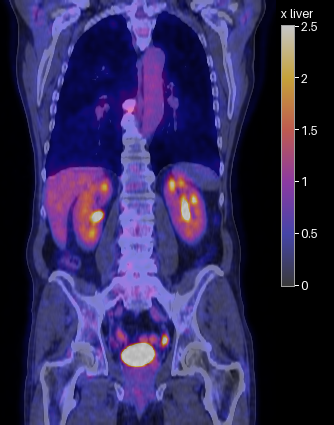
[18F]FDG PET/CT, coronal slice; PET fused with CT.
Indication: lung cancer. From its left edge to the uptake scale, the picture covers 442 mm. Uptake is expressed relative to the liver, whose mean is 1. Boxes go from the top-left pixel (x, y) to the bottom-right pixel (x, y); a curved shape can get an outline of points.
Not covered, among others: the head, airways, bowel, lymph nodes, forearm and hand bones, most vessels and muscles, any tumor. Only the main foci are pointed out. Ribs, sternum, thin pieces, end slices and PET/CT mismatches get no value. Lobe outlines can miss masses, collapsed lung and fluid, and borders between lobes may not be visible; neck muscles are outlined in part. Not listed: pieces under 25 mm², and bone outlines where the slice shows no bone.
The plane lies in the back part of the trunk.
[{"structure": "urinary bladder", "location": "(122, 347) to (153, 365)", "uptake": "peak above 2.5 times the liver's mean, the top of the scale"}, {"structure": "left kidney", "location": "(164, 178) to (206, 243)", "uptake": "mean uptake 1.3 times the liver's"}, {"structure": "right kidney", "location": "(73, 178) to (112, 249)", "uptake": "mean uptake 1.4 times the liver's"}, {"structure": "liver", "location": "(44, 169) to (102, 249)", "uptake": "here 1.1 times the whole liver's mean"}, {"structure": "left lower lobe", "location": "(150, 75) to (219, 174)", "uptake": "mean uptake 0.3 times the liver's"}, {"structure": "right lower lobe", "location": "(46, 69) to (136, 174)", "uptake": "mean uptake 0.4 times the liver's"}, {"structure": "right middle lobe", "location": "(57, 106) to (66, 115)"}, {"structure": "left upper lobe", "location": "(153, 12) to (211, 96)", "uptake": "mean uptake 0.3 times the liver's"}, {"structure": "right upper lobe", "location": "(58, 16) to (136, 105)", "uptake": "mean uptake 0.3 times the liver's"}, {"structure": "spleen", "location": "(173, 162) to (218, 190)", "uptake": "mean uptake 0.5 times the liver's"}, {"structure": "aorta", "location": "(143, 47) to (164, 133)", "uptake": "mean uptake 0.9 times the liver's"}, {"structure": "left deep back muscles", "location": "(148, 0) to (161, 5)"}, {"structure": "right deep back muscles", "location": "(115, 0) to (131, 5)"}, {"structure": "left gluteus medius", "location": "(208, 278) to (242, 355)", "uptake": "mean uptake 0.2 times the liver's"}, {"structure": "right gluteus medius", "location": "(35, 281) to (64, 361)", "uptake": "mean uptake 0.3 times the liver's"}, {"structure": "left gluteus minimus", "location": "outline (202, 300) (205, 300) (207, 330) (222, 350) (224, 358) (215, 355) (213, 347) (204, 340) (202, 331) (198, 327) (197, 309)", "uptake": "mean uptake 0.3 times the liver's"}, {"structure": "right gluteus minimus", "location": "outline (68, 306) (72, 306) (76, 312) (76, 333) (65, 352) (62, 352) (61, 355) (56, 355) (55, 358) (48, 358) (60, 346) (65, 336) (68, 327)", "uptake": "mean uptake 0.3 times the liver's"}, {"structure": "left psoas", "location": "(155, 197) to (176, 271)", "uptake": "mean uptake 0.3 times the liver's"}, {"structure": "left iliacus", "location": "(179, 275) to (192, 290)"}, {"structure": "right psoas", "location": "(96, 200) to (118, 277)", "uptake": "mean uptake 0.3 times the liver's"}, {"structure": "right iliacus", "location": "(79, 281) to (92, 293)"}, {"structure": "left ilium and acetabulum", "location": "(171, 266) to (223, 374)", "uptake": "mean uptake 0.4 times the liver's"}, {"structure": "left inferior pubic (ischiopubic) ramus and ischium", "location": "(156, 384) to (165, 399)"}, {"structure": "right ilium and acetabulum", "location": "outline (52, 272) (65, 272) (66, 275) (69, 275) (72, 278) (74, 290) (78, 294) (83, 294) (84, 297) (94, 297) (96, 294) (102, 309) (99, 333) (107, 362) (107, 374) (93, 374) (91, 371) (93, 359) (89, 352) (74, 352) (71, 344) (75, 340) (79, 319) (73, 303) (70, 302) (60, 284) (56, 283) (55, 280) (49, 280)", "uptake": "mean uptake 0.6 times the liver's"}, {"structure": "right inferior pubic (ischiopubic) ramus and ischium", "location": "(115, 384) to (123, 399)"}, {"structure": "sacrum", "location": "(98, 278) to (172, 311)", "uptake": "mean uptake 0.7 times the liver's"}, {"structure": "left clavicle", "location": "(191, 0) to (216, 8)", "uptake": "mean uptake 0.4 times the liver's"}, {"structure": "right clavicle", "location": "(65, 0) to (88, 8)"}, {"structure": "left femur", "location": "(186, 347) to (244, 424)", "uptake": "mean uptake 0.2 times the liver's"}, {"structure": "right femur", "location": "(40, 350) to (93, 424)", "uptake": "mean uptake 0.4 times the liver's"}, {"structure": "left humerus", "location": "(227, 0) to (237, 11)"}, {"structure": "left scapula", "location": "outline (206, 6) (215, 6) (216, 9) (222, 9) (230, 19) (227, 25) (226, 43) (231, 59) (231, 71) (235, 87) (231, 118) (228, 115) (229, 91) (223, 65) (220, 37) (217, 31) (210, 27) (203, 18) (201, 9) (205, 9)", "uptake": "mean uptake 0.4 times the liver's"}, {"structure": "right scapula", "location": "outline (60, 6) (78, 6) (79, 15) (72, 24) (62, 27) (56, 37) (49, 71) (43, 84) (42, 96) (38, 105) (38, 69) (44, 50) (48, 49) (52, 40) (53, 12) (59, 9)", "uptake": "mean uptake 0.5 times the liver's"}, {"structure": "vertebrae (parts of 11 levels)", "location": "(132, 0) to (145, 5) and outline (118, 3) (123, 3) (124, 6) (135, 6) (133, 18) (147, 19) (147, 21) (144, 21) (143, 24) (131, 24) (131, 16) (127, 15) (126, 11) (120, 11) (119, 8) (115, 8) and (144, 3) to (165, 15) and (133, 25) to (150, 43) and (125, 122) to (140, 136) and (122, 141) to (148, 155) and (123, 159) to (149, 177) and (120, 178) to (153, 196) and (120, 200) to (153, 218) and (120, 219) to (153, 240) and (120, 241) to (152, 261) and (118, 259) to (156, 277)", "uptake": "mean uptake 0.6 times the liver's"}, {"structure": "right ribs", "location": "outline (111, 6) (114, 6) (115, 15) (107, 15) (106, 18) (100, 18) (96, 24) (91, 24) (90, 27) (86, 27) (85, 30) (85, 25) (87, 25) (91, 19) (94, 19) (95, 16) (101, 16) (102, 12) (104, 12) (105, 9) (110, 9) and (127, 22) to (131, 30) and (68, 47) to (72, 55) and (62, 62) to (67, 71) and (58, 78) to (62, 86) and (52, 91) to (58, 99) and (50, 106) to (55, 115) and (50, 122) to (54, 130) and (44, 141) to (48, 152) and (42, 169) to (45, 180) and (41, 206) to (44, 215)"}, {"structure": "left ribs", "location": "(152, 19) to (155, 27) and (199, 34) to (205, 46) and (207, 56) to (212, 65) and (210, 72) to (215, 80) and (212, 87) to (217, 96) and (213, 103) to (218, 111) and (215, 119) to (219, 127) and (218, 137) to (221, 149) and (220, 162) to (223, 174) and (220, 194) to (223, 205)"}]
Increased uptake in or close to the left kidney lies at (170, 181) to (173, 186), (181, 197) to (190, 221) and (191, 197) to (196, 202); highest among them: peak above 2.5 times the liver's mean, the top of the scale. Increased uptake in or close to the right kidney lies at (91, 212) to (102, 221), (91, 231) to (93, 233) and (103, 184) to (105, 190); highest among them: peak above 2.5 times the liver's mean, the top of the scale.
There is also increased uptake at (162, 337) to (166, 343) (peak above 2.5 times the liver's mean, the top of the scale), outside the named organs.